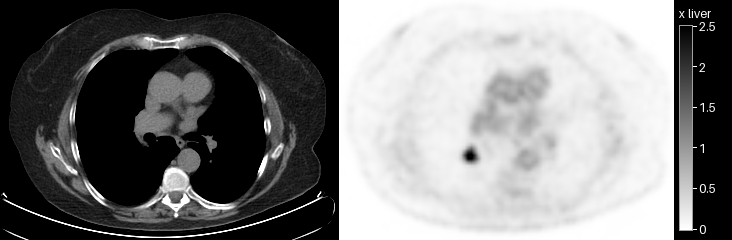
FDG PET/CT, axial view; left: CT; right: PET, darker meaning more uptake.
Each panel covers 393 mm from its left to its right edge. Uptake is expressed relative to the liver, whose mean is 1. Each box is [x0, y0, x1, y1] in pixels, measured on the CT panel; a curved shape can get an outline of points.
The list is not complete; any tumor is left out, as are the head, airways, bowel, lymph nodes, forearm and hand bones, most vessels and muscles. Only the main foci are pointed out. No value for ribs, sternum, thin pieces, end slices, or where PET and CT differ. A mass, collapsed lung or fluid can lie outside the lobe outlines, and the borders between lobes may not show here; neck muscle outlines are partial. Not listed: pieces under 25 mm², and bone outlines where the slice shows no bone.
Thoracic level.
Outlined structures:
Lower lobe of the left lung: [189, 132, 264, 203]; about 0.2 x liver
Lower lobe of the right lung: [82, 137, 178, 204]; about 0.2 x liver
Middle lobe of the right lung: [127, 100, 144, 117]
Upper lobe of the left lung: [187, 46, 263, 140]; about 0.2 x liver
Upper lobe of the right lung: [75, 49, 177, 158]; about 0.1 x liver
Aorta: [148, 72, 181, 103] and [177, 147, 200, 172]; about 0.8 x liver
Pulmonary trunk: [182, 72, 208, 101]; about 0.8 x liver
Pulmonary artery: [137, 114, 170, 132] and [209, 141, 216, 148]; about 0.8 x liver
Left paraspinal muscles: [181, 205, 209, 217]; about 0.3 x liver
Right paraspinal muscles: [142, 205, 171, 218]; about 0.4 x liver
Left scapula: [271, 145, 282, 158]
Right scapula: [51, 147, 76, 173]
Sternum: [150, 38, 179, 48]
Vertebrae (parts of two levels): [163, 168, 187, 192] and [181, 195, 187, 201] and [163, 196, 169, 200] and [162, 200, 188, 210]
Right ribs: [89, 56, 102, 70] and [70, 106, 74, 124] and [72, 142, 79, 163] and [86, 182, 106, 206] and [138, 188, 163, 208]
Left ribs: [224, 50, 239, 62] and [259, 88, 265, 102] and [264, 119, 269, 134] and [257, 155, 267, 178] and outline 189,187 195,194 208,202 234,205 226,209 209,208 189,196 187,192
There is a focus of increased uptake in the right lung field, in or next to the lower lobe of the right lung (peak above the display maximum of 2.5 x liver), at [125, 148, 137, 161].